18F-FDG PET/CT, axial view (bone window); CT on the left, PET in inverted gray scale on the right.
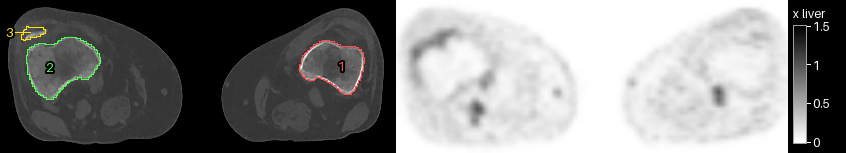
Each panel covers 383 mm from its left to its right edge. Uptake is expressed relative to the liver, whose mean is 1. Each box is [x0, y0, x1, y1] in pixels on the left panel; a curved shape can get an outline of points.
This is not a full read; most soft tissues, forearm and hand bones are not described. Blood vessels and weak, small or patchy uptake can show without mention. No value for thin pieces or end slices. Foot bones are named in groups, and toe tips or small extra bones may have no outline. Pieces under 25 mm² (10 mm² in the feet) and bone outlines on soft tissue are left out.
Level of the knees.
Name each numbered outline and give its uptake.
1: left femur, about 0.1 x liver
2: right femur, about 0.1 x liver
3: right kneecap